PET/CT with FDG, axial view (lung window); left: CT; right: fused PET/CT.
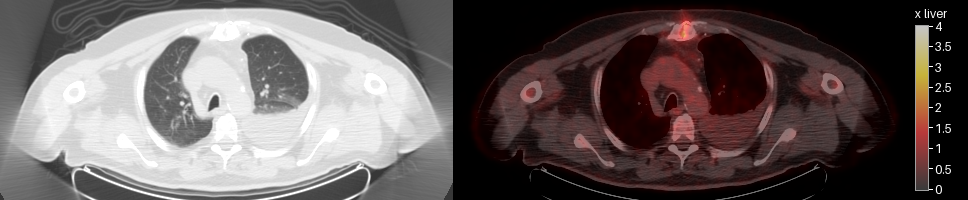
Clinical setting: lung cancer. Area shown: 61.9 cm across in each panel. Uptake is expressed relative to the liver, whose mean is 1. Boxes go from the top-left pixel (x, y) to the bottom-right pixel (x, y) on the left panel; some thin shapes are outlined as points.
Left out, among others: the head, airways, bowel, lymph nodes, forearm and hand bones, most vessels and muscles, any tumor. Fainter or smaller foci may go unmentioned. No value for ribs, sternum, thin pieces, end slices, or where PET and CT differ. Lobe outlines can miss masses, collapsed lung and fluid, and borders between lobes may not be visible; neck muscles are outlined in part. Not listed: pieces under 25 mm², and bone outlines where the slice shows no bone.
Thoracic level.
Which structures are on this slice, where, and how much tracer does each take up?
[{"structure": "lower lobe of the right lung", "location": "(173, 132) to (207, 147)"}, {"structure": "upper lobe of the left lung", "location": "(243, 34) to (308, 111)", "uptake": "about 0.3 x liver"}, {"structure": "upper lobe of the right lung", "location": "(144, 35) to (210, 142)", "uptake": "about 0.3 x liver"}, {"structure": "aorta", "location": "(197, 56) to (251, 116)", "uptake": "about 0.7 x liver"}, {"structure": "left paraspinal muscles", "location": "(230, 152) to (255, 170)", "uptake": "about 0.3 x liver"}, {"structure": "right paraspinal muscles", "location": "(195, 153) to (222, 169)", "uptake": "about 0.3 x liver"}, {"structure": "left humerus", "location": "(364, 73) to (385, 93)", "uptake": "about 0.5 x liver"}, {"structure": "right humerus", "location": "(64, 81) to (85, 101)", "uptake": "about 0.6 x liver"}, {"structure": "left scapula", "location": "outline (330, 127) (338, 129) (337, 135) (332, 140) (323, 141) (307, 161) (298, 164) (298, 161) (307, 158) (311, 154)"}, {"structure": "right scapula", "location": "outline (121, 133) (126, 135) (145, 159) (157, 164) (148, 164) (139, 153) (130, 146) (120, 146) (117, 142) (117, 137)"}, {"structure": "sternum", "location": "(210, 23) to (239, 40)"}, {"structure": "vertebrae (parts of two levels)", "location": "(226, 115) to (232, 118) and (215, 117) to (237, 140) and outline (214, 145) (222, 151) (229, 151) (237, 145) (240, 149) (232, 153) (227, 158) (224, 166) (223, 157) (211, 148)", "uptake": "about 0.8 x liver"}, {"structure": "right ribs", "location": "(138, 72) to (144, 109) and (149, 130) to (168, 150)"}, {"structure": "left ribs", "location": "(307, 65) to (315, 88) and (301, 108) to (313, 133) and (256, 150) to (283, 156)"}]
A focus of increased uptake lies in the chest, near the midline, next to the sternum, at (226, 21) to (230, 24); up to 1.7 x liver.